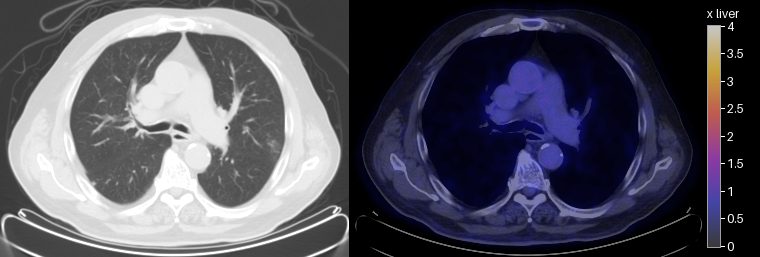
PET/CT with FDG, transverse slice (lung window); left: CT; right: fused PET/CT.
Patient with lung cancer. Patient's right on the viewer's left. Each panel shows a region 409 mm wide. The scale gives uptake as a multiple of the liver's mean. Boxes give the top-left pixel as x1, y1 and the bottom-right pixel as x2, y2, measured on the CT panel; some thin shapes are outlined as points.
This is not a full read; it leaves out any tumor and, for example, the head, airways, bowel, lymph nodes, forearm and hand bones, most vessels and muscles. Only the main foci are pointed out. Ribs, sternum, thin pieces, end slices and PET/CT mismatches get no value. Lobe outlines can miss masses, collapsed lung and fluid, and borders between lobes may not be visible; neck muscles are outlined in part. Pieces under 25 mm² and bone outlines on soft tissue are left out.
Chest.
[{"structure": "lower lobe of the left lung", "location": "x1=197 y1=144 x2=275 y2=207", "uptake": "about 0.2 x liver"}, {"structure": "lower lobe of the right lung", "location": "x1=86 y1=134 x2=170 y2=205", "uptake": "about 0.2 x liver"}, {"structure": "upper lobe of the left lung", "location": "x1=185 y1=31 x2=284 y2=161", "uptake": "about 0.2 x liver"}, {"structure": "upper lobe of the right lung", "location": "x1=70 y1=31 x2=181 y2=170", "uptake": "about 0.2 x liver"}, {"structure": "aorta", "location": "x1=156 y1=61 x2=188 y2=93 and x1=184 y1=144 x2=210 y2=169", "uptake": "about 0.8 x liver"}, {"structure": "pulmonary artery", "location": "x1=176 y1=77 x2=222 y2=141", "uptake": "about 0.8 x liver"}, {"structure": "left paraspinal muscles", "location": "x1=181 y1=205 x2=209 y2=224", "uptake": "about 0.3 x liver"}, {"structure": "right paraspinal muscles", "location": "x1=140 y1=204 x2=172 y2=224", "uptake": "about 0.4 x liver"}, {"structure": "left scapula", "location": "outline 314,157 318,159 314,167 306,169 300,177 283,192 279,194 275,193 277,190 287,187 296,180 301,172 302,165"}, {"structure": "right scapula", "location": "outline 39,154 51,164 56,180 63,187 76,194 83,195 85,199 80,199 65,190 56,182 49,170 42,169 37,160"}, {"structure": "sternum", "location": "x1=164 y1=18 x2=191 y2=29"}, {"structure": "vertebrae (parts of two levels)", "location": "x1=161 y1=158 x2=191 y2=189 and x1=163 y1=194 x2=171 y2=198 and x1=182 y1=194 x2=190 y2=198 and x1=161 y1=197 x2=192 y2=214", "uptake": "about 0.6 x liver"}, {"structure": "right ribs", "location": "x1=65 y1=76 x2=80 y2=108 and x1=64 y1=134 x2=74 y2=160 and outline 77,178 83,179 97,194 96,199 98,204 85,193 and x1=126 y1=182 x2=161 y2=213"}, {"structure": "left ribs", "location": "x1=261 y1=55 x2=281 y2=82 and x1=285 y1=114 x2=292 y2=135 and x1=272 y1=157 x2=287 y2=187 and outline 194,189 206,201 220,208 244,209 253,205 254,207 247,215 239,217 210,215 196,196"}]